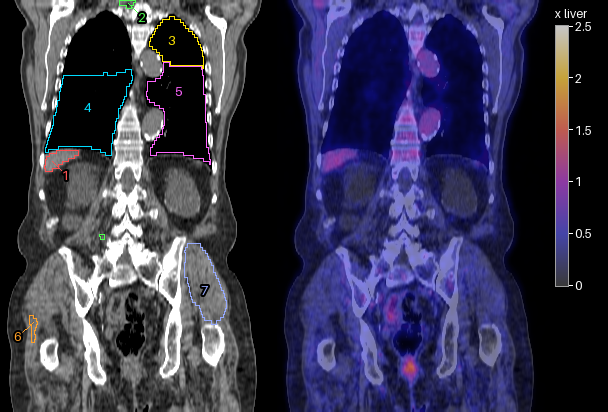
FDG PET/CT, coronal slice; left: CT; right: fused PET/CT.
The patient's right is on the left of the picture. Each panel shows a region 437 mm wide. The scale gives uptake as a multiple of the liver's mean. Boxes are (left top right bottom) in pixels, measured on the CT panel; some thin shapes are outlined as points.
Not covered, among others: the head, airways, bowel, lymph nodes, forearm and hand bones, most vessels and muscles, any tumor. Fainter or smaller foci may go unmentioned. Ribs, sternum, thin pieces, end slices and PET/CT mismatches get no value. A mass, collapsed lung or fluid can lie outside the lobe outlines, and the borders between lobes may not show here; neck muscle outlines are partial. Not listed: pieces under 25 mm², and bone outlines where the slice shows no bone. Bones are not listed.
The plane lies in the back part of the trunk.
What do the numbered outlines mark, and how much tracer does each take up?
1: liver, mean uptake on this slice 0.9 times the whole liver's mean
2: right deep back muscles
3: left upper lobe, mean uptake 0.3 times the liver's
4: right lower lobe, mean uptake 0.3 times the liver's
5: left lower lobe, mean uptake 0.3 times the liver's
6: right gluteus maximus
7: left gluteus medius, mean uptake 0.4 times the liver's
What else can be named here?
Left kidney: (187 184 196 196)
Right upper lobe: (64 12 131 74); mean uptake 0.3 times the liver's
Aorta: (142 109 162 136) and (141 50 161 77); mean uptake 0.8 times the liver's
Left deep back muscles: (148 0 164 8)
Right gluteus medius: (29 253 67 333); mean uptake 0.4 times the liver's
Left gluteus minimus: (188 309 191 317)
Right iliacus: (78 262 82 271)